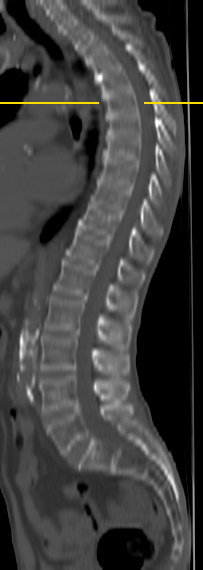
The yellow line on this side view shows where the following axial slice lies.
Level: T6.
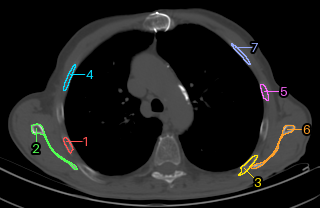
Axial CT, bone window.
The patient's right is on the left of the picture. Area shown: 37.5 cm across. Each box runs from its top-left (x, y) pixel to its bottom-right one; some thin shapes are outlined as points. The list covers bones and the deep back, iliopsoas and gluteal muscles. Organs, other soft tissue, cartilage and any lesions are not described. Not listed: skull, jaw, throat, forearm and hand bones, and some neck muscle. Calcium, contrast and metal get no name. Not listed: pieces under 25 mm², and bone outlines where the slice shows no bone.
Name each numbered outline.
1: right 5th rib
2: right scapula
3: left 6th rib
4: right 3rd rib
5: left 4th rib
6: left scapula
7: left 3rd rib
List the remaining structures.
T6 vertebra: (154, 135) to (180, 165) and (152, 171) to (184, 183)
Left 5th rib: (260, 120) to (267, 139)
Right 4th rib: (57, 105) to (63, 122)
Right 6th rib: (81, 165) to (100, 181)
Sternum: (144, 12) to (171, 31)
Left deep back muscles: (175, 178) to (198, 191)
Right deep back muscles: (135, 179) to (164, 192)